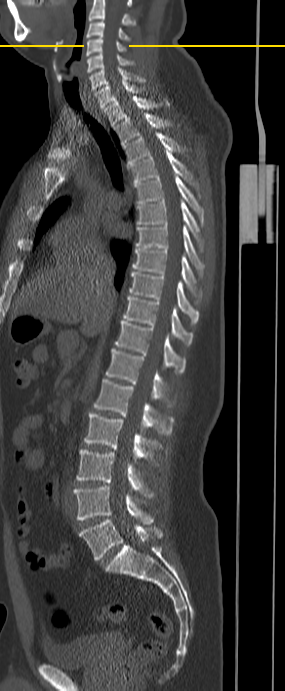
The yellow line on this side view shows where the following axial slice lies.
Level: C4.
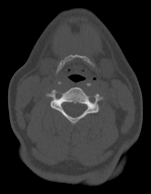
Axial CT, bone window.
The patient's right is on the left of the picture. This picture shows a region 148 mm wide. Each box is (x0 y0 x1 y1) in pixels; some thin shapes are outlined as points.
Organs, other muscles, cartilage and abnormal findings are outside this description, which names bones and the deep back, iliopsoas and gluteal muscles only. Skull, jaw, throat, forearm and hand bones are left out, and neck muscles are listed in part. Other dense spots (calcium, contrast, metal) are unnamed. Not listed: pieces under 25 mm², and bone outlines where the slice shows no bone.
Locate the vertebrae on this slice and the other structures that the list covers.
| Structure | Location |
|---|---|
| C4 vertebra | outline 73,87 81,88 89,102 96,101 94,96 101,96 101,100 96,102 98,111 88,112 75,123 51,106 53,98 46,95 55,90 58,92 55,97 59,99 |